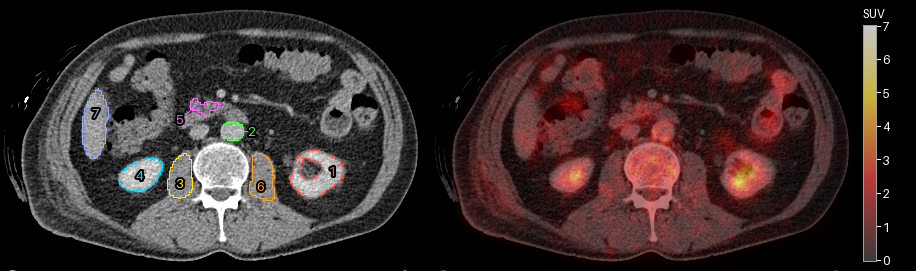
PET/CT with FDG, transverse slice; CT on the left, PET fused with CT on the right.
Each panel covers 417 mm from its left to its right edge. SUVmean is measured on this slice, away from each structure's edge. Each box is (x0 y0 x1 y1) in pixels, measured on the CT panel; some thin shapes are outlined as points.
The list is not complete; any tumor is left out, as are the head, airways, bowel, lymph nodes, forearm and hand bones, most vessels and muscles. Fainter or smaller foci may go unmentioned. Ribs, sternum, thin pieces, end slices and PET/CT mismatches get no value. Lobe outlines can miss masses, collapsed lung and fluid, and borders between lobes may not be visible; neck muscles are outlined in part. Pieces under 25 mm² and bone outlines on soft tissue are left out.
Abdomen.
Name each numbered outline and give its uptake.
1: left kidney, SUVmean about 2.3
2: aorta, SUVmean about 1.9
3: right psoas, SUVmean about 1.1
4: right kidney, SUVmean about 2.4
5: pancreas
6: left psoas, SUVmean about 1.0
7: liver
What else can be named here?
Inferior vena cava: (189 124 208 138); SUVmean about 1.5
Left deep back muscles: (227 210 302 249); SUVmean about 0.8
Right deep back muscles: (139 210 217 247); SUVmean about 0.8
Vertebra: (193 142 248 187) and outline 203,193 218,202 226,201 230,196 238,195 240,198 235,207 226,207 223,210 222,231 225,240 219,238 221,225 218,210 214,206 204,206 200,198 193,200; SUVmean about 2.4
On PET there is increased uptake at (303 172 314 185), in or next to the left kidney (peak SUV 5.5 in this picture).